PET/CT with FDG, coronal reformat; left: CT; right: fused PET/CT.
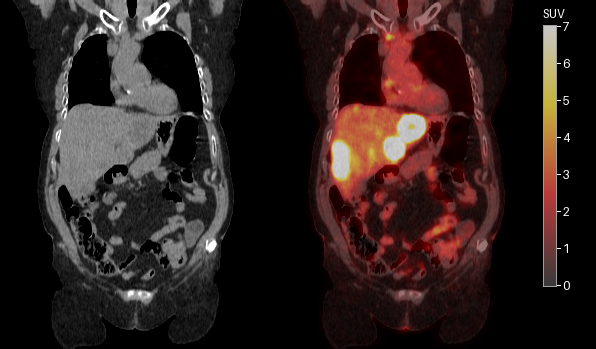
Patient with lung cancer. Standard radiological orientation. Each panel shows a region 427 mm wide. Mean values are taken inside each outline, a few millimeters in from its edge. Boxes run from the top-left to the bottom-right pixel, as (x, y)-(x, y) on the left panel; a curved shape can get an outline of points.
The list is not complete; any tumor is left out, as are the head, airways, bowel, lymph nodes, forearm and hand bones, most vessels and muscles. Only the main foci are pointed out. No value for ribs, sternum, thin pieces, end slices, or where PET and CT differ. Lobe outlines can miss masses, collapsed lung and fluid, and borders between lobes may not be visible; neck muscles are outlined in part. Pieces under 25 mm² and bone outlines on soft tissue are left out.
The plane lies in the front part of the trunk.
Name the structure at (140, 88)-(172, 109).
Left ventricle, mean SUV 1.9, below the liver.
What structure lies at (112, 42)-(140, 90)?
Aorta, mean SUV 2.3, below the liver.
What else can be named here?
Left clavicle: (143, 4)-(168, 31); mean SUV 0.8
Right ventricle: (132, 98)-(142, 109)
Stomach with its contents: (155, 116)-(175, 155); mean SUV 1.2; within 1 cm of its outline or inside it: peak above the display maximum of SUV 7
Right pubic bone near the pubic tubercle: (126, 291)-(132, 297)
Upper lobe of the right lung: (68, 35)-(108, 74); mean SUV 0.4, well below the liver
Gallbladder: (82, 184)-(95, 194); mean SUV 1.3, below the liver
Pancreas: (129, 151)-(160, 178); mean SUV 1.6, below the liver
Lower lobe of the right lung: (91, 100)-(111, 104)
Upper lobe of the left lung: (143, 32)-(201, 111); mean SUV 0.6, well below the liver
Right ribs: (91, 28)-(101, 34) and (79, 40)-(82, 48) and (63, 86)-(66, 92) and (62, 96)-(66, 106) and (61, 109)-(65, 118) and (55, 130)-(59, 141)
Liver: (57, 103)-(130, 199) and (136, 137)-(151, 148) and (155, 118)-(163, 129); mean SUV 3.1
Heart muscle: outline (155, 82) (162, 82) (173, 89) (178, 102) (175, 111) (172, 113) (157, 115) (143, 108) (139, 98) (143, 98) (155, 110) (168, 110) (173, 106) (173, 98) (166, 88) (155, 87) (151, 90) (146, 90) (145, 88) (148, 84) (154, 84); mean SUV 1.7, below the liver
Pulmonary artery: (132, 63)-(149, 83); mean SUV 2.4, below the liver
Right clavicle: (99, 11)-(121, 34); mean SUV 1.1
Right atrium: (109, 79)-(132, 108); mean SUV 2.5, below the liver
Left lobe of the thyroid: (136, 0)-(143, 18); mean SUV 1.1, well below the liver
Left ribs: (164, 25)-(168, 29) and (194, 56)-(198, 64) and (198, 68)-(201, 76) and (200, 82)-(204, 90) and (202, 95)-(207, 104) and (204, 110)-(210, 120) and (212, 137)-(215, 157)
Middle lobe of the right lung: (68, 74)-(112, 104); mean SUV 0.5, well below the liver
Left pubic bone near the pubic tubercle: (138, 291)-(150, 301)
Left iliac bone: (206, 240)-(215, 252)
Right lobe of the thyroid: (116, 0)-(127, 18); mean SUV 1.1, well below the liver
A focus of increased uptake lies in the chest, right of the midline, next to the right clavicle, at (115, 35)-(120, 39); SUV up to 5.9 here.
There is increased uptake at (112, 114)-(151, 162) and (60, 140)-(79, 180) (highest among them: peak above the display maximum of SUV 7).